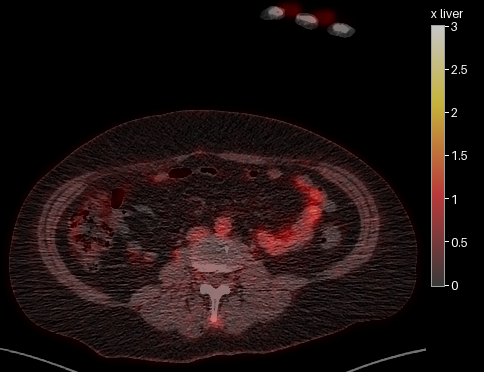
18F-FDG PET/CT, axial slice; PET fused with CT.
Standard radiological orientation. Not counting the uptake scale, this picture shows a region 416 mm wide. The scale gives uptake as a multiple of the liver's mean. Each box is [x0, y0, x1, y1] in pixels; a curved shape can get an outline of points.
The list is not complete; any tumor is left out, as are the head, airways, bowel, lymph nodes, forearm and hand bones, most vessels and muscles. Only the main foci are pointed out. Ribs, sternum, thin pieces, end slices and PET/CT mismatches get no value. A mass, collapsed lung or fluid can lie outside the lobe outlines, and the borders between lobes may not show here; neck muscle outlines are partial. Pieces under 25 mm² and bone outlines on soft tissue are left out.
Abdominal level.
[{"structure": "aorta", "location": "[214, 217, 231, 235]", "uptake": "mean uptake 0.8 times the liver's"}, {"structure": "inferior vena cava", "location": "[186, 227, 208, 239]"}, {"structure": "left deep back muscles", "location": "[220, 289, 284, 331]", "uptake": "mean uptake 0.2 times the liver's"}, {"structure": "right deep back muscles", "location": "[145, 294, 209, 334]", "uptake": "mean uptake 0.2 times the liver's"}, {"structure": "left psoas", "location": "[242, 248, 266, 279]", "uptake": "mean uptake 0.3 times the liver's"}, {"structure": "right psoas", "location": "[160, 249, 189, 282]", "uptake": "mean uptake 0.3 times the liver's"}, {"structure": "vertebra", "location": "[199, 265, 229, 271] and outline 202,285 209,285 214,289 220,286 229,288 229,293 219,297 215,321 211,321 211,305 213,304 211,297 200,291"}]